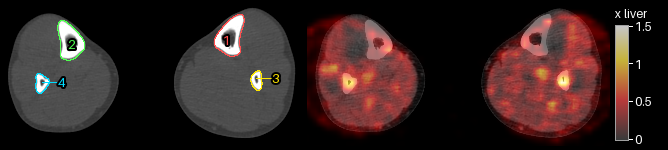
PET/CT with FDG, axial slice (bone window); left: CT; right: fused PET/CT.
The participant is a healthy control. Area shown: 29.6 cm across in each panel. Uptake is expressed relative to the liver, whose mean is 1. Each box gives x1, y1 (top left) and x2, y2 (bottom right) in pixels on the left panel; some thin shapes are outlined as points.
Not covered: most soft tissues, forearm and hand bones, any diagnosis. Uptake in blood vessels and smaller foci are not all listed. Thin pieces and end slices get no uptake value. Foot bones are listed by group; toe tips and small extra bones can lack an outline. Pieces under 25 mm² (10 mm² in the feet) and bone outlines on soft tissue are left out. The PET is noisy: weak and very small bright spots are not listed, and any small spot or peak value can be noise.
The slice passes through the lower legs.
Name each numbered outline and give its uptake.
1: left tibia, mean uptake 0.3 times the liver's
2: right tibia, mean uptake 0.3 times the liver's
3: left fibula, no mean, as the focus overlaps it
4: right fibula
A focus of increased uptake lies in the left fibula, at x1=250 y1=76 x2=262 y2=85; peak uptake 1.4 times the liver's mean. Blood vessels and other physiologic uptake can look like this, as can disease.